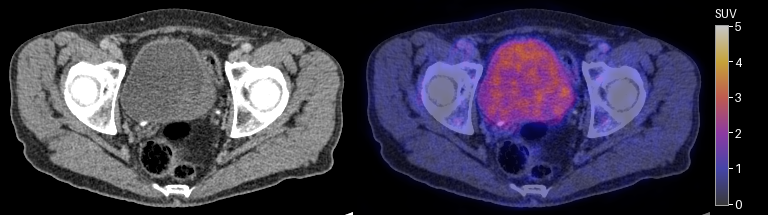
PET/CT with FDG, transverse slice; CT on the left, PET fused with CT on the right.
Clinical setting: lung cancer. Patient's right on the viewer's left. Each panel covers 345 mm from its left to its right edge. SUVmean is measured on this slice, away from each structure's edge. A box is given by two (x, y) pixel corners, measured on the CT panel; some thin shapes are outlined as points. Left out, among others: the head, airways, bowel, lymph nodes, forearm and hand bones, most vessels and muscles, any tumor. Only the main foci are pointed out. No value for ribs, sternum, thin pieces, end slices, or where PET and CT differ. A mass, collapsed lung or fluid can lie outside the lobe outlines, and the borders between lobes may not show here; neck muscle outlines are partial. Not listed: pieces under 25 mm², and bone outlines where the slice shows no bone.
Pelvic level.
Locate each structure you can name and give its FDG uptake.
Outlined structures:
- Urinary bladder: (121, 38)-(211, 119); peak SUV 3.3 in this picture
- Left external iliac or femoral artery: (241, 43)-(252, 51)
- Right external iliac or femoral artery: (99, 40)-(108, 48)
- Left external iliac or femoral vein: (229, 49)-(241, 60)
- Right external iliac or femoral vein: (109, 44)-(121, 59)
- Left gluteus maximus: outline (316, 130) (328, 130) (328, 135) (312, 159) (264, 172) (229, 188) (204, 189) (204, 184) (218, 170) (258, 147) (286, 136); SUVmean 0.5
- Right gluteus maximus: outline (24, 113) (45, 126) (91, 141) (145, 181) (151, 192) (113, 185) (62, 165) (27, 125); SUVmean 0.6
- Left gluteus medius: (287, 70)-(334, 134); SUVmean 0.6
- Right gluteus medius: (18, 56)-(57, 126); SUVmean 0.6
- Left gluteus minimus: outline (306, 66) (311, 67) (312, 79) (305, 99) (285, 123) (276, 125) (278, 116) (292, 99) (299, 73); SUVmean 0.6
- Right gluteus minimus: outline (47, 61) (51, 61) (55, 83) (77, 122) (62, 114) (50, 99) (42, 80) (42, 70); SUVmean 0.8
- Left iliopsoas: (247, 43)-(288, 65); SUVmean 0.8
- Right iliopsoas: (66, 38)-(106, 62); SUVmean 0.8
- Left ilium and acetabulum: (224, 61)-(288, 137); SUVmean 0.8
- Right ilium and acetabulum: (65, 61)-(125, 134); SUVmean 0.7
- Coccyx or lowest sacrum: (153, 184)-(191, 196)
- Left femur: (252, 82)-(277, 108); SUVmean 0.3
- Right femur: (75, 80)-(94, 102)